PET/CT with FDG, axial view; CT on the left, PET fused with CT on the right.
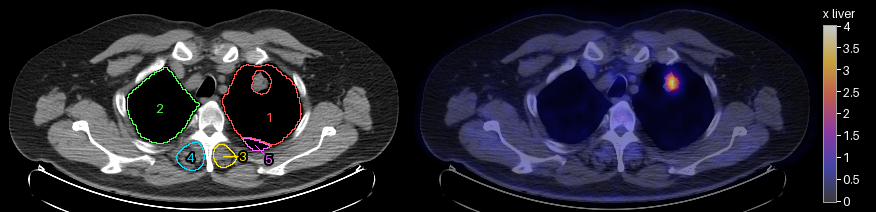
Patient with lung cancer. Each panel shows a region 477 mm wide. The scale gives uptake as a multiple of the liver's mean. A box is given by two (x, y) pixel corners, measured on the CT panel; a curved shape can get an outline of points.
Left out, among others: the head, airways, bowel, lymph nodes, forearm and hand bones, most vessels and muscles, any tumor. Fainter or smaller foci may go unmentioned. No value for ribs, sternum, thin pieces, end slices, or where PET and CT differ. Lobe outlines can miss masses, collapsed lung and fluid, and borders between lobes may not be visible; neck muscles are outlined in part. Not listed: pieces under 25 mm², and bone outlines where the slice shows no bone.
The slice passes through the chest.
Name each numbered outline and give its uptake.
1: left upper lobe, mean uptake 0.2 times the liver's
2: right upper lobe, mean uptake 0.3 times the liver's
3: left deep back muscles, mean uptake 0.5 times the liver's
4: right deep back muscles, mean uptake 0.5 times the liver's
5: left lower lobe
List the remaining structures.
Left clavicle: (222, 46)-(238, 61)
Right clavicle: (171, 43)-(191, 60); mean uptake 0.5 times the liver's
Left scapula: outline (326, 126) (332, 127) (335, 132) (325, 135) (314, 150) (291, 160) (281, 174) (258, 170) (260, 166) (275, 166) (314, 148)
Right scapula: outline (78, 120) (86, 121) (91, 136) (111, 152) (125, 157) (147, 154) (153, 163) (123, 162) (117, 171) (102, 170) (107, 163) (107, 156) (91, 142) (85, 131) (73, 128)
Vertebrae (parts of two levels): (208, 102)-(214, 104) and outline (206, 105) (215, 105) (221, 111) (223, 123) (220, 132) (227, 139) (212, 147) (210, 171) (203, 144) (194, 138) (187, 139) (199, 130) (200, 110); mean uptake 0.9 times the liver's
Right ribs: outline (160, 62) (162, 64) (158, 70) (149, 74) (141, 81) (136, 82) (136, 78) (142, 71) (151, 65) and (116, 95)-(125, 116) and outline (194, 116) (197, 125) (194, 125) (182, 140) (171, 148) (151, 152) (141, 150) (130, 140) (133, 138) (151, 145) (169, 144) (186, 129)
Left ribs: (294, 75)-(305, 95) and (295, 113)-(308, 137)
Focal uptake in the left lung field, in or next to the left upper lobe, at (255, 72)-(268, 91): peak uptake 3.8 times the liver's mean.